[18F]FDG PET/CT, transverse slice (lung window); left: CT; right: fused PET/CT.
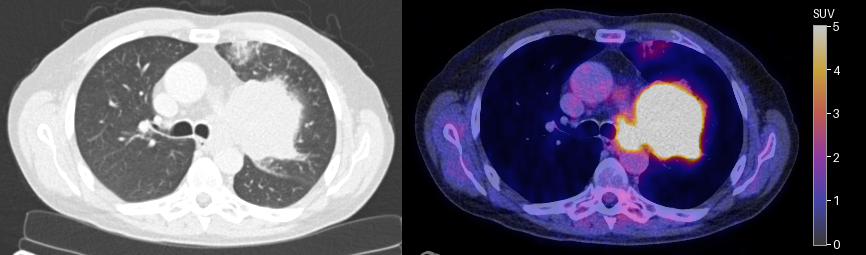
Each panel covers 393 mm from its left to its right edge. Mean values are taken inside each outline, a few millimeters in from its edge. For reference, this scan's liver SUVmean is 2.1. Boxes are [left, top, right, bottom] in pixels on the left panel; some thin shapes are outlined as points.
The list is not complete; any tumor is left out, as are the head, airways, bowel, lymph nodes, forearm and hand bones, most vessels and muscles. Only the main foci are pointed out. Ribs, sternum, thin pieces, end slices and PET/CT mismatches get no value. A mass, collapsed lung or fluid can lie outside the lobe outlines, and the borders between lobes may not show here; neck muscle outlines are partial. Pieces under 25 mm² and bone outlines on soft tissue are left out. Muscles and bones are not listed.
Thoracic level.
[{"structure": "lower lobe of the left lung", "location": "[233, 156, 313, 207]", "uptake": "mean SUV 0.6, well below the liver"}, {"structure": "lower lobe of the right lung", "location": "[108, 139, 195, 201]", "uptake": "mean SUV 0.5, well below the liver"}, {"structure": "upper lobe of the left lung", "location": "outline 228,42 234,46 244,45 250,51 261,49 265,43 279,46 301,57 318,74 335,116 335,145 329,164 315,184 277,175 266,166 278,161 289,168 301,156 301,130 305,124 303,105 295,92 287,91 286,83 279,82 278,75 255,74 243,82 216,50 216,45", "uptake": "mean SUV 0.6, well below the liver"}, {"structure": "upper lobe of the right lung", "location": "[74, 36, 196, 187]", "uptake": "mean SUV 0.4, well below the liver"}, {"structure": "aorta", "location": "[165, 62, 205, 102] and [214, 146, 242, 173]", "uptake": "mean SUV 1.5, below the liver"}, {"structure": "pulmonary artery", "location": "[214, 102, 222, 113]"}]
An area of increased uptake lies in the chest, left of the midline, next to the upper lobe of the left lung and the aorta, covering [209, 81, 298, 162]; peak above the display maximum of SUV 5.